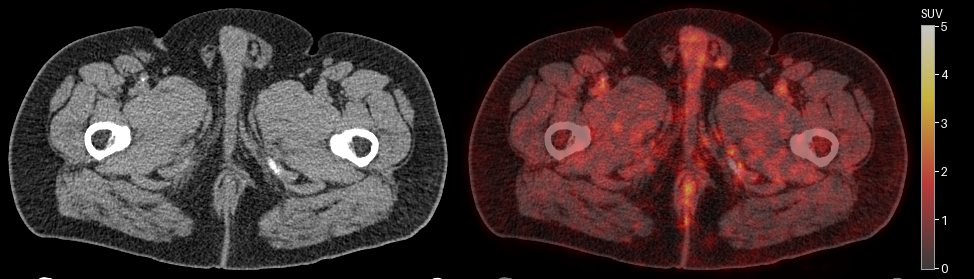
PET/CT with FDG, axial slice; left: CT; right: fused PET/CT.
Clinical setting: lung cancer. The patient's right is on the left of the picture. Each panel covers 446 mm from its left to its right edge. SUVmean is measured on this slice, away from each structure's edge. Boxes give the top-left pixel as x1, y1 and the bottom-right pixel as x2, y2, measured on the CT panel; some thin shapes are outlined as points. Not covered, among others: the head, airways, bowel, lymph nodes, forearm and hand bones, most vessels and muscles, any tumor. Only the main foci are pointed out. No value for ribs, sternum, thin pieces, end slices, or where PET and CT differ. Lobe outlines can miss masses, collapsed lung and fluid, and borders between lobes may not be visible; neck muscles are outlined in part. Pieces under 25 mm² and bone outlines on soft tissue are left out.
Level of the upper thighs, below the pelvic bones.
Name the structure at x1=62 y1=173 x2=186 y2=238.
Right gluteus maximus, mean SUV 0.6.
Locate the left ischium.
At x1=268 y1=159 x2=280 y2=173.
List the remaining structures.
Left femur: x1=330 y1=128 x2=378 y2=167; mean SUV 1.1
Left gluteus maximus: x1=264 y1=179 x2=391 y2=246; mean SUV 0.7
Right femur: x1=84 y1=122 x2=130 y2=160; mean SUV 0.9